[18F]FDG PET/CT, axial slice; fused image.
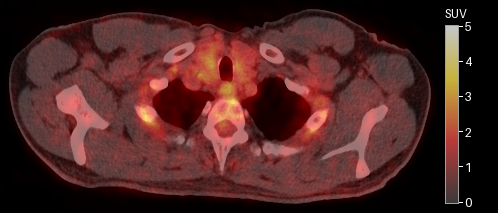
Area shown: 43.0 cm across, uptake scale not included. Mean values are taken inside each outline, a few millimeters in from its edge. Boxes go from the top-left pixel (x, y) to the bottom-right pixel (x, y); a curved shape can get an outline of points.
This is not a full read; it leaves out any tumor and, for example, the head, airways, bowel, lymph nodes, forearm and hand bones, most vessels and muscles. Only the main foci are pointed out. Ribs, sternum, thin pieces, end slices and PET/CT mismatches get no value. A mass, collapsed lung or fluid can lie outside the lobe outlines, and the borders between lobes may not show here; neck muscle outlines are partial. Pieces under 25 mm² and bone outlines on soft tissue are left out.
Lower neck and top of the chest.
| Structure | Location | Uptake |
|---|---|---|
| left upper lobe | (247, 79) to (308, 138) | SUVmean 0.4 |
| right upper lobe | (155, 82) to (211, 126) | SUVmean 0.9 |
| left thyroid lobe | (229, 49) to (253, 82) | SUVmean 2.1 |
| right thyroid lobe | (204, 48) to (228, 78) | SUVmean 2.6 |
| left deep back muscles | (229, 147) to (261, 176) | SUVmean 0.9 |
| right deep back muscles | (182, 139) to (214, 170) | SUVmean 0.9 |
| left clavicle | (259, 43) to (283, 63) | SUVmean 1.1 |
| right clavicle | (163, 42) to (194, 62) | SUVmean 1.2 |
| left scapula | outline (382, 104) (387, 110) (371, 128) (365, 151) (369, 171) (358, 177) (356, 151) (326, 156) (351, 142) (364, 115) | SUVmean 1.1 |
| right scapula | (56, 85) to (108, 163) | SUVmean 1.2 |
| vertebrae (parts of two levels) | (202, 100) to (248, 172) and (187, 139) to (194, 144) and (252, 145) to (260, 153) | SUVmean 1.9 |
| right ribs | (150, 79) to (166, 90) and (136, 107) to (157, 121) and (176, 136) to (183, 142) | - |
| left ribs | (285, 79) to (308, 95) and (305, 111) to (326, 130) and (263, 143) to (295, 153) | - |